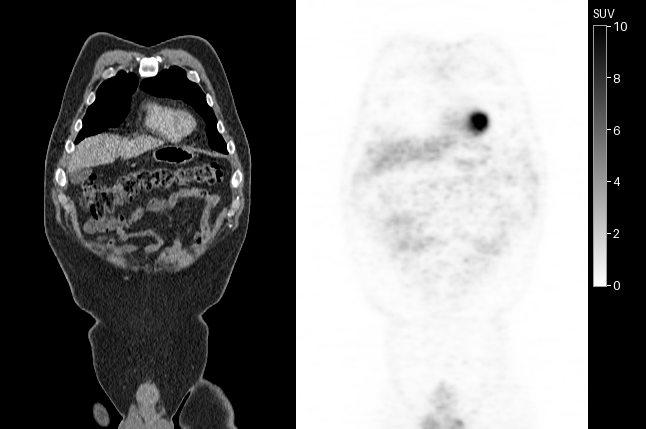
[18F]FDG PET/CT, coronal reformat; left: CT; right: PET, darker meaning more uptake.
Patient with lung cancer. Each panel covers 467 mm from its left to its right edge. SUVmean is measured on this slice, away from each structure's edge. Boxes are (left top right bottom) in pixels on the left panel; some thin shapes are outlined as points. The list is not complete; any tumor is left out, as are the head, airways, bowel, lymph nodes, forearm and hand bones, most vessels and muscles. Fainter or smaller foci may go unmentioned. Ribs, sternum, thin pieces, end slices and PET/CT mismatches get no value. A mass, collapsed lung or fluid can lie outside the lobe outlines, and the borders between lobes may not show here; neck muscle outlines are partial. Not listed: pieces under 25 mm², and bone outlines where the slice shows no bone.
The plane lies in the front part of the trunk.
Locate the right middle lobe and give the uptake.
At (76 94 129 141); SUVmean about 0.3.
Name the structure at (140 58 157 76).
Sternum.
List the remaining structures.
Right upper lobe: (92 71 136 104); SUVmean about 0.2
Left ribs: (194 71 198 81) and (207 96 212 106) and (217 122 223 132) and (227 142 234 153) and (232 169 240 186)
Myocardium: (173 109 197 136); peak over SUV 10, where the scale ends
Left ventricle: (182 118 190 128)
Liver: (66 135 164 171); SUVmean about 2.3
Gallbladder: (69 167 90 183); SUVmean about 1.4
Stomach: (152 146 193 162); SUVmean about 0.9
Right ventricle: (143 99 180 141); SUVmean about 2.0
Left upper lobe: outline 173,66 183,69 187,80 197,84 204,94 206,104 213,112 216,120 216,130 225,142 225,153 216,151 208,145 206,122 190,104 181,98 154,95 142,89 140,84 144,79 155,77 163,69; SUVmean about 0.3
Right ribs: (87 94 94 104) and (74 120 81 130) and (65 141 72 151) and (55 169 64 184)